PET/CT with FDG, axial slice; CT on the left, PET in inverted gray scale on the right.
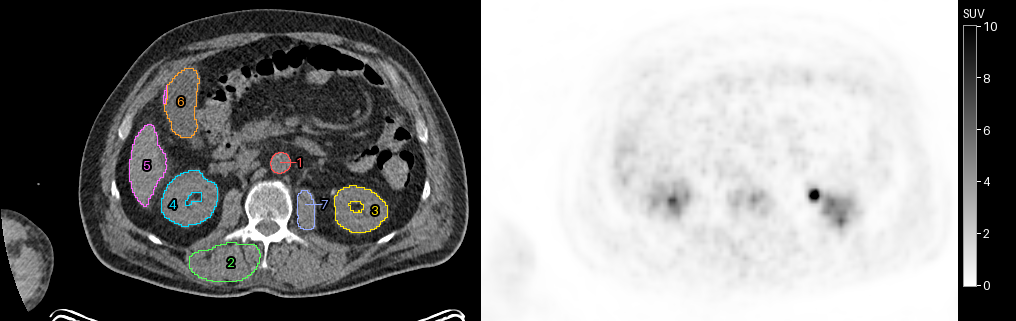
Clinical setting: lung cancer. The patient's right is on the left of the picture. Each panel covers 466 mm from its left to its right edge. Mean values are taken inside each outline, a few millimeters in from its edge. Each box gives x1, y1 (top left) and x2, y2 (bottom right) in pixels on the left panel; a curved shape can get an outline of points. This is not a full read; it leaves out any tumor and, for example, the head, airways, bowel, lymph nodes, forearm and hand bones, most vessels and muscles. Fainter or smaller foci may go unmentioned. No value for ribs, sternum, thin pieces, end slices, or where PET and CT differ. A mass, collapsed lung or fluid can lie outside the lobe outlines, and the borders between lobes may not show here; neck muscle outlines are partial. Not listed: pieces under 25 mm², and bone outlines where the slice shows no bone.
Abdominal level.
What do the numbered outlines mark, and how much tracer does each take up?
1: aorta, mean SUV 0.8
2: right paraspinal muscles, mean SUV 0.7
3: left kidney, mean SUV 2.7
4: right kidney, mean SUV 2.4
5: liver, mean SUV 1.6
6: gallbladder, mean SUV 0.7
7: left psoas muscle, mean SUV 0.5
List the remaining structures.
Pancreas: x1=241 y1=121 x2=285 y2=140; mean SUV 0.9
IVC: x1=237 y1=149 x2=257 y2=166; mean SUV 1.0
Left paraspinal muscles: x1=271 y1=244 x2=344 y2=285; mean SUV 0.7
Right psoas muscle: x1=221 y1=190 x2=240 y2=226; mean SUV 0.5
Vertebra: x1=227 y1=181 x2=298 y2=251 and x1=262 y1=257 x2=266 y2=266; mean SUV 2.1
Right ribs: x1=112 y1=181 x2=117 y2=195 and x1=149 y1=235 x2=160 y2=243
Left ribs: x1=420 y1=133 x2=427 y2=141 and x1=423 y1=181 x2=428 y2=197 and x1=378 y1=233 x2=394 y2=241
On PET there is increased uptake at x1=327 y1=188 x2=340 y2=201 and x1=343 y1=197 x2=365 y2=226, in or next to the left kidney (brightest of these: peak above the display maximum of SUV 10). Increased uptake in or close to the right kidney lies at x1=186 y1=192 x2=199 y2=212; SUV up to 7.4 here.